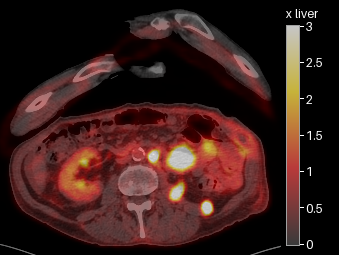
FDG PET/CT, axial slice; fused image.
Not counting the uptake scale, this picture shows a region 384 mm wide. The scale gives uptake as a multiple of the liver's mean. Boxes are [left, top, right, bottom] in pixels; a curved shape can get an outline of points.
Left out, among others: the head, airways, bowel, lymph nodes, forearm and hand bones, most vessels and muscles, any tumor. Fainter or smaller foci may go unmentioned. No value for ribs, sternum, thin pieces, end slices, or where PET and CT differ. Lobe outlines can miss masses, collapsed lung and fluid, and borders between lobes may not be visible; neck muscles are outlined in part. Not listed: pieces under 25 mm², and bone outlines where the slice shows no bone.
Abdomen.
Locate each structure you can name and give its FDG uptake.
On this slice:
- Right kidney: [58, 147, 103, 202]
- Liver: [31, 155, 47, 192]
- Aorta: [132, 148, 144, 160]; mean uptake 0.9 times the liver's
- Inferior vena cava: [116, 155, 130, 163]
- Left deep back muscles: [146, 206, 196, 239]; mean uptake 0.4 times the liver's
- Right deep back muscles: [87, 213, 137, 240]; mean uptake 0.3 times the liver's
- Left psoas: [160, 173, 180, 199]; no mean, as the focus overlaps it
- Right psoas: [102, 177, 116, 205]; mean uptake 0.3 times the liver's
- Vertebra: [120, 168, 155, 195] and outline 146,201 150,202 150,207 141,210 141,227 144,232 144,236 141,236 138,214 134,209 129,209 127,205 128,203 134,203 139,206; mean uptake 0.4 times the liver's
Increased uptake in or close to the right kidney lies at [81, 159, 86, 165]; peak uptake 2.6 times the liver's mean.
Focal uptake at the edge of the left psoas, at [170, 183, 183, 199]: peak above 3 times the liver's mean, the top of the scale.
There is also increased uptake at [167, 145, 194, 170], [201, 201, 212, 214], [148, 150, 158, 162] and [205, 143, 210, 150] (brightest of these: peak above 3 times the liver's mean, the top of the scale), outside the named organs.